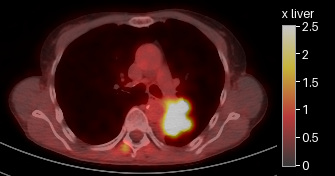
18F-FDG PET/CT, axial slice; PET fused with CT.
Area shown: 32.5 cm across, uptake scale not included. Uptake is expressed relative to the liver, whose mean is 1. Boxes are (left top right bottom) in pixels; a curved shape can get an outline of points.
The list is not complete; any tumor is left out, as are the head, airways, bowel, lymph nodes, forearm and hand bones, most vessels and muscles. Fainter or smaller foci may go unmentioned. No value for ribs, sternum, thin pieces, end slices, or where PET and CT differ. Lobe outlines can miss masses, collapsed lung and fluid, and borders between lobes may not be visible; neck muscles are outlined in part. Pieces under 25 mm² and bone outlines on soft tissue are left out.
Thoracic level.
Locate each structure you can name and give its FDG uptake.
Anatomy and uptake:
- Left lower lobe: outline 195,126 200,128 201,131 186,144 173,145 167,143 165,140 165,138 176,140 183,135 189,134
- Right lower lobe: (64 94 146 144); mean uptake 0.2 times the liver's
- Left upper lobe: (151 19 223 130); mean uptake 0.2 times the liver's
- Right upper lobe: (55 24 155 110); mean uptake 0.2 times the liver's
- Aorta: (135 44 160 70) and (146 103 162 122); mean uptake 0.7 times the liver's
- Pulmonary artery: (157 69 182 109)
- Left deep back muscles: (138 146 163 159); mean uptake 0.7 times the liver's
- Right deep back muscles: (112 145 130 157)
- Left scapula: (196 112 238 153)
- Right scapula: (33 110 70 149)
- Sternum: (129 17 152 27)
- Vertebrae (parts of two levels): (125 108 148 132) and (124 134 130 141) and (141 135 147 142) and (123 140 148 151)
- Right ribs: (51 55 60 74) and (50 88 55 102) and (56 110 63 122) and outline 123,127 124,134 122,138 112,147 103,150 93,150 89,148 103,145 113,140 and (65 129 75 141)
- Left ribs: (219 52 227 72) and (220 90 225 104) and (209 115 217 128) and (147 128 166 149) and (187 138 201 150)
A focus of increased uptake lies in the left lung field, in or next to the left upper lobe, at (161 99 192 137); peak above 2.5 times the liver's mean, the top of the scale. A focus of increased uptake lies in the right deep back muscles, at (123 145 126 149); peak uptake 1.5 times the liver's mean.